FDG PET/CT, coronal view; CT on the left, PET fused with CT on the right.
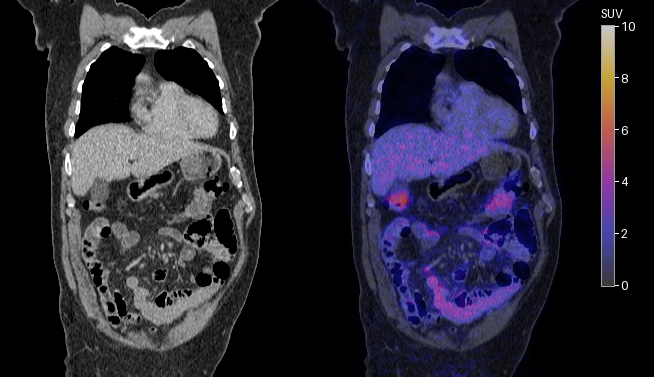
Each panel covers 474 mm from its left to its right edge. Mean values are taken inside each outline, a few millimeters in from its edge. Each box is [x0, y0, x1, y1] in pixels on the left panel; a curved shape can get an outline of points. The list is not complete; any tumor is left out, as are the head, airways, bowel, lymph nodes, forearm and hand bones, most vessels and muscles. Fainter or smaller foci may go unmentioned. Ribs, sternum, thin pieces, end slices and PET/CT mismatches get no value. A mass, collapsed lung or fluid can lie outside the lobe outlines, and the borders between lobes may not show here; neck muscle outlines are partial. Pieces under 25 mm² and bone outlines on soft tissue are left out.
The plane lies in the front part of the trunk.
Outlined structures:
Gallbladder: [89, 176, 108, 202]; mean SUV 1.6 away from the focus, below the liver
Liver: [71, 124, 202, 196]; mean SUV 2.3
Middle lobe of the right lung: [74, 86, 130, 136]; mean SUV 0.5, well below the liver
Upper lobe of the left lung: [155, 47, 222, 112]; mean SUV 0.3, well below the liver
Upper lobe of the right lung: [82, 47, 143, 89]; mean SUV 0.3, well below the liver
Pancreas: [150, 191, 162, 196]
Stomach with its contents: [179, 148, 220, 179] and [127, 171, 173, 200]; mean SUV 0.5, well below the liver
Heart muscle: [178, 96, 219, 138]; mean SUV 1.2, below the liver
Right atrium: [131, 92, 145, 121]
Left ventricle: [190, 103, 214, 134]; mean SUV 1.5, below the liver
Right ventricle: [144, 83, 196, 140]; mean SUV 1.7, below the liver
Aorta: [136, 73, 144, 80]
Sternum: [130, 28, 167, 48]
Right ribs: [101, 43, 109, 50] and [85, 60, 95, 70] and [77, 81, 83, 93] and [75, 101, 79, 113] and [69, 122, 73, 134] and [65, 154, 70, 173]
Left ribs: [183, 41, 194, 48] and [204, 58, 213, 68] and [216, 77, 223, 87] and [222, 98, 225, 112] and [230, 122, 235, 138]
There is a focus of increased uptake at the edge of the gallbladder (SUV up to 6.0 here), at [87, 193, 107, 207].
Further areas of uptake in the abdomen or pelvis: [193, 195, 209, 205], [135, 294, 140, 299], [135, 285, 138, 292] and [137, 302, 139, 305]; highest among them: SUV up to 4.7 here.